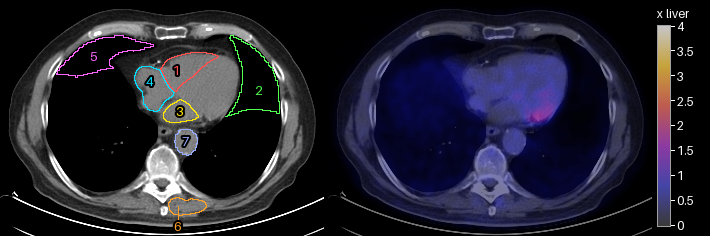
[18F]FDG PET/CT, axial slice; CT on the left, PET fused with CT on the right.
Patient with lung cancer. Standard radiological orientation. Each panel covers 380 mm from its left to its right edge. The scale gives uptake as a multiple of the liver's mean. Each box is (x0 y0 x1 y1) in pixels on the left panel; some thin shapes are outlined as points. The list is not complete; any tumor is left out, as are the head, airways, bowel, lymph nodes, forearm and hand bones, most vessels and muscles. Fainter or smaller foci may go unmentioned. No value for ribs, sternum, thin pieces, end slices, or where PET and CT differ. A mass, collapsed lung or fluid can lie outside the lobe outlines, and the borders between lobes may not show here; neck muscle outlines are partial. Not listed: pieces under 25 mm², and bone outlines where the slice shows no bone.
Chest.
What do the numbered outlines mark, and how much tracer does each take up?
1: right ventricle, mean uptake 0.5 times the liver's
2: left upper lobe, mean uptake 0.1 times the liver's
3: left atrium, mean uptake 0.5 times the liver's
4: right atrium, mean uptake 0.6 times the liver's
5: right middle lobe, mean uptake 0.2 times the liver's
6: left deep back muscles, mean uptake 0.4 times the liver's
7: aorta, mean uptake 0.7 times the liver's
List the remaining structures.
Left lower lobe: (183 110 279 196); mean uptake 0.2 times the liver's
Right lower lobe: (47 69 156 191); mean uptake 0.4 times the liver's
Myocardium: outline 221,56 233,58 239,64 240,88 233,106 223,117 205,121 200,117 219,111 232,95 236,81 234,65 228,61 219,62 199,84 178,95 177,91 208,63
Left ventricle: (179 62 235 116); mean uptake 0.8 times the liver's
Right deep back muscles: (119 196 158 213); mean uptake 0.4 times the liver's
Sternum: (154 26 186 38)
Vertebrae (parts of three levels): (146 146 177 188) and (143 188 180 201) and (161 206 166 214)
Right ribs: (47 58 60 78) and (42 103 47 127) and outline 50,157 54,158 72,185 88,197 81,196 64,182 56,171 and (135 173 146 187)
Left ribs: (272 62 284 80) and (281 100 287 123) and (259 152 277 183) and (179 174 195 193)